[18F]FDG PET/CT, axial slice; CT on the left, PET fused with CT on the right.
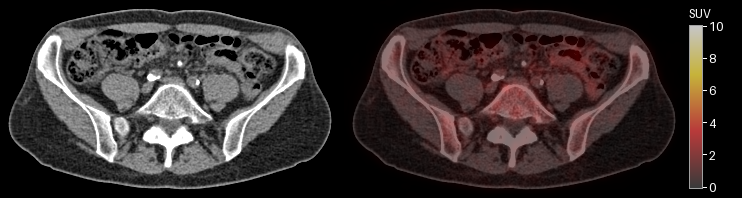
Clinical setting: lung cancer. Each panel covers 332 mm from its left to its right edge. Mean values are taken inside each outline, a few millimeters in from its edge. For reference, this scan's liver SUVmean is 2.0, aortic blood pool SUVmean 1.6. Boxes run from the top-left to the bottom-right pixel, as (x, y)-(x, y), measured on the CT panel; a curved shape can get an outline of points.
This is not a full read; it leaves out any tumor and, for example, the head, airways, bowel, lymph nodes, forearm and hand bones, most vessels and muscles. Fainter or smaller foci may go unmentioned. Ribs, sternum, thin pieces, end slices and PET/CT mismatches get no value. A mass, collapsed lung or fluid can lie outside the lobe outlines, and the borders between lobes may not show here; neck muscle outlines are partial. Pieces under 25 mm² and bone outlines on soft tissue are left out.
Pelvic level.
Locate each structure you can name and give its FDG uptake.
Left iliac artery: (187, 76)-(198, 88). The right iliac artery is at (147, 70)-(160, 80). Left iliac vein at (164, 76)-(185, 86). Right iliac vein: (141, 83)-(152, 92). The left deep back muscles are at (175, 143)-(218, 172), SUVmean 0.6. The right deep back muscles are at (121, 139)-(163, 172), SUVmean 0.6. The right gluteus maximus is at (78, 144)-(91, 152). Left gluteus medius outline (292, 84) (299, 86) (285, 111) (263, 134) (246, 142) (244, 133) (250, 119): SUVmean 0.6. The right gluteus medius is at outline (41, 76) (85, 113) (94, 130) (91, 143) (76, 134) (47, 103) (39, 88), SUVmean 0.6. Left psoas, (203, 75)-(235, 105), SUVmean 0.7. Left iliacus: (232, 106)-(248, 114). Right psoas (103, 75)-(138, 105): SUVmean 0.7. Right iliacus at (70, 86)-(102, 108). Left ilium, outline (287, 43) (294, 44) (302, 52) (303, 77) (275, 95) (246, 121) (240, 151) (226, 160) (223, 144) (227, 124) (239, 113) (259, 104) (280, 83) (286, 71), SUVmean 1.1. Right ilium, outline (53, 33) (60, 36) (57, 65) (63, 82) (84, 103) (109, 116) (109, 128) (117, 146) (112, 162) (96, 152) (98, 141) (89, 113) (38, 68) (39, 52), SUVmean 1.2. The sacrum is at (115, 116)-(128, 135). Vertebra (138, 84)-(211, 122) and outline (181, 129) (189, 140) (172, 147) (169, 153) (171, 162) (166, 166) (164, 163) (167, 147) (158, 142) (150, 143) (147, 138) (156, 130) (160, 130) (171, 139): SUVmean 1.6.